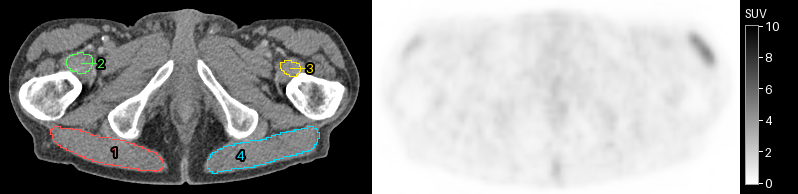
FDG PET/CT, axial view; CT on the left, PET in inverted gray scale on the right.
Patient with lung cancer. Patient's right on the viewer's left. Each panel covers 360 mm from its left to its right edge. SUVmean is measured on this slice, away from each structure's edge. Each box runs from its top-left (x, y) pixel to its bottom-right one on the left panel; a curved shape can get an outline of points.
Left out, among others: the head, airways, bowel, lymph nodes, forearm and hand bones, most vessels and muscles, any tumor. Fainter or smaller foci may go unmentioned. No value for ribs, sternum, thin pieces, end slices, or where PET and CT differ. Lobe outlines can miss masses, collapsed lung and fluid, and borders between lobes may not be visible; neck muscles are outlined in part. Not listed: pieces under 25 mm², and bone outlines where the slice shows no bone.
Pelvis.
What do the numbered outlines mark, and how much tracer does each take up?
1: right gluteus maximus, SUVmean 0.7
2: right iliopsoas, SUVmean 0.9
3: left iliopsoas, SUVmean 1.0
4: left gluteus maximus, SUVmean 0.8
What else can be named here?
Left inferior pubic (ischiopubic) ramus and ischium: outline (197, 60) (209, 69) (232, 99) (256, 111) (257, 121) (251, 133) (235, 138) (227, 131) (226, 115) (198, 73); SUVmean 1.2
Right inferior pubic (ischiopubic) ramus and ischium: outline (169, 60) (173, 60) (173, 68) (162, 84) (148, 95) (137, 117) (136, 136) (123, 138) (110, 125) (110, 112) (139, 94); SUVmean 1.2
Left femur: (286, 73) to (344, 119); SUVmean 0.7
Right femur: (19, 71) to (81, 120); SUVmean 0.6
There is also increased uptake at (330, 47) to (338, 58) (peak SUV 4.8 in this picture), outside the named organs.